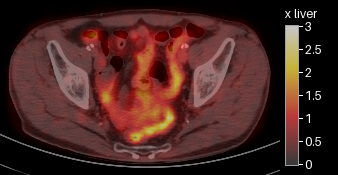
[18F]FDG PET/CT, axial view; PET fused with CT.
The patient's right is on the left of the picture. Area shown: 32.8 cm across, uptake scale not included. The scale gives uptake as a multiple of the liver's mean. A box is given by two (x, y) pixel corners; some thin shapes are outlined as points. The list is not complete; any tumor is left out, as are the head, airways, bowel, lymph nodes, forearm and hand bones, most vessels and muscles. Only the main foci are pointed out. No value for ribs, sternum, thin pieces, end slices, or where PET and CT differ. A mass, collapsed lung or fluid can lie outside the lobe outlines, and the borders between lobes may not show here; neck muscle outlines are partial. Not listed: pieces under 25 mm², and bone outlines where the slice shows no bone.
Pelvis.
Left external iliac artery: (181, 44)-(187, 49). Right external iliac artery: (87, 45)-(92, 50). The left external iliac vein is at (178, 50)-(186, 62). The right external iliac vein is at (91, 49)-(97, 56). The left gluteus maximus is at outline (256, 93) (254, 111) (239, 132) (190, 152) (179, 153) (175, 150) (188, 136) (234, 115) (243, 100), about 0.3 x liver. The right gluteus maximus is at outline (22, 94) (38, 104) (47, 114) (99, 138) (111, 148) (112, 153) (105, 154) (77, 145) (41, 129) (25, 111), about 0.3 x liver. Left gluteus medius, (213, 45)-(264, 116), about 0.4 x liver. The right gluteus medius is at outline (26, 46) (30, 49) (34, 70) (47, 89) (51, 102) (68, 110) (71, 117) (59, 114) (48, 104) (37, 103) (18, 88) (15, 81) (15, 60) (19, 50), about 0.3 x liver. Left gluteus minimus outline (242, 42) (248, 45) (242, 66) (228, 89) (215, 98) (230, 69) (236, 49): about 0.4 x liver. The right gluteus minimus is at outline (35, 43) (39, 43) (43, 48) (62, 96) (57, 94) (40, 74) (34, 56), about 0.3 x liver. Left iliopsoas muscle, (187, 27)-(233, 65), about 0.5 x liver. The right iliopsoas muscle is at outline (48, 30) (59, 32) (65, 39) (84, 49) (90, 57) (88, 67) (81, 69) (74, 65) (60, 46) (46, 37), about 0.4 x liver. The left iliac bone is at (194, 38)-(234, 106), about 0.3 x liver. The right iliac bone is at (47, 41)-(87, 108), about 0.3 x liver. Sacrum: (114, 143)-(170, 157).
There is increased uptake outside the named organs at (146, 113)-(172, 133) and (133, 134)-(140, 139) (highest among them: up to 2.7 x liver).